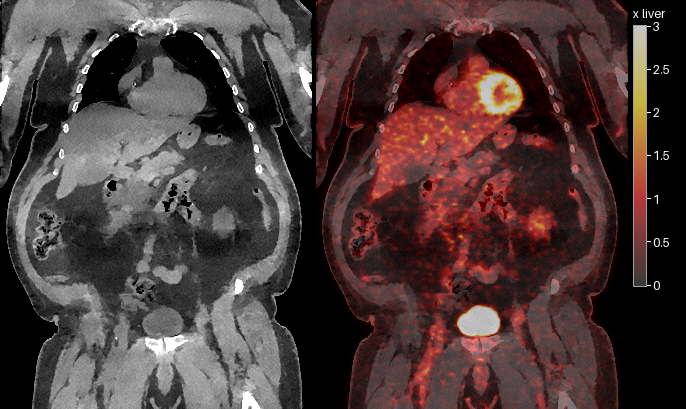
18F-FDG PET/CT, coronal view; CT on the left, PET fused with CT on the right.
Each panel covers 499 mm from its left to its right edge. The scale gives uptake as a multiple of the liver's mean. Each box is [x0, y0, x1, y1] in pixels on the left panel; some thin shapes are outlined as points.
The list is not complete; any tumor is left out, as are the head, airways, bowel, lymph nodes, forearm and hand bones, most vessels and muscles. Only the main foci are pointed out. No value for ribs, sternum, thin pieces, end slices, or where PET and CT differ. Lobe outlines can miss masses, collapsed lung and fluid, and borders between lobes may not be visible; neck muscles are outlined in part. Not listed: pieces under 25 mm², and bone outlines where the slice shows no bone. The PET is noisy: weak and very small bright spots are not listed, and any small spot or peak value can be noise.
The plane lies in the middle of the trunk.
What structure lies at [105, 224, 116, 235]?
Right kidney.
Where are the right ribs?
At [108, 34, 118, 40] and [92, 49, 99, 55] and [82, 65, 88, 74] and [77, 84, 81, 92] and [72, 103, 76, 112] and [63, 124, 67, 132] and [59, 150, 62, 157].
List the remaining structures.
Pulmonary artery: [154, 58, 170, 64]
Right humerus: [0, 70, 10, 102]
Gallbladder: [90, 170, 108, 182]
Portal or splenic vein: [140, 168, 158, 180] and [161, 166, 174, 173]; about 0.9 x liver
Upper lobe of the right lung: [87, 35, 135, 72]; about 0.2 x liver
Left external iliac or femoral artery: [200, 304, 208, 322]
Right ventricle: [130, 63, 175, 117]; about 1.1 x liver
Right iliopsoas muscle: [97, 334, 103, 344]
Right femoral artery: [112, 341, 115, 350]
Left femur: [241, 390, 260, 408]; about 0.2 x liver
Right atrium: [120, 70, 135, 89]; about 0.7 x liver
Left ribs: [172, 23, 176, 30] and [194, 33, 201, 39] and [211, 50, 218, 59] and [222, 68, 229, 77] and [232, 86, 236, 94] and [237, 103, 242, 112] and [249, 124, 252, 130] and [254, 145, 258, 152] and [255, 165, 260, 172]
Left pubis: [165, 334, 186, 352]; about 0.5 x liver
Left iliopsoas muscle: [211, 284, 235, 364]; about 0.2 x liver
Liver: [55, 103, 189, 198]; here 0.9 times the whole liver's mean
Right external iliac or femoral artery: [113, 314, 123, 338]
Upper lobe of the left lung: outline 183,33 197,35 215,56 223,70 226,82 232,90 232,98 235,105 230,105 229,107 226,105 218,108 211,89 201,76 173,57 161,44 161,39 165,39 166,36; about 0.2 x liver
Stomach with its contents: [177, 123, 200, 147]; about 0.8 x liver
Left external iliac or femoral vein: [195, 311, 203, 335]
Middle lobe of the right lung: [77, 70, 122, 109]; about 0.2 x liver
Bladder: [143, 306, 182, 335]; peak above the display maximum of 3 x liver
Left ventricle: [174, 79, 201, 108]; about 1.8 x liver
Heart muscle: [165, 73, 206, 114]; above the display maximum of 3 x liver
Sternum: [136, 18, 169, 29]
Pancreas: outline 172,150 179,151 184,156 181,162 166,165 157,170 143,167 139,175 146,181 151,190 142,200 142,207 136,207 134,204 127,202 124,197 124,183 133,171 139,169 144,160 153,158 161,151; about 0.6 x liver
Lower lobe of the left lung: [230, 106, 237, 109]
Left iliac bone: [235, 279, 242, 293]
Right external iliac or femoral vein: [117, 323, 128, 353]; about 0.9 x liver
Right pubis: [145, 338, 162, 354]; about 0.8 x liver
Left kidney: [211, 208, 235, 237]; about 1.2 x liver
Left humerus: [299, 64, 311, 97]; about 0.2 x liver